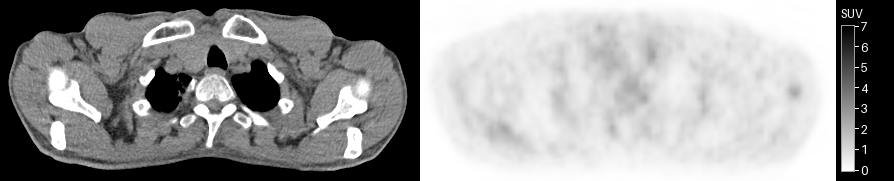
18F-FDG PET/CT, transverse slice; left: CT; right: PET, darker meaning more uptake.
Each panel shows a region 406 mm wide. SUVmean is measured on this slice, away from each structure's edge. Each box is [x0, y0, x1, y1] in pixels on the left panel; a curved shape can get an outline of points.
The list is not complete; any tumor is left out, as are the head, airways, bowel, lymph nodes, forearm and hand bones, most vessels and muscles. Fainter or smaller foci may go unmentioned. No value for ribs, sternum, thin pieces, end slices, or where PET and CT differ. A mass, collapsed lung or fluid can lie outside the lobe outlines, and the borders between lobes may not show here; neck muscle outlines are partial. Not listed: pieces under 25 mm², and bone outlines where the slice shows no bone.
The slice passes through the thoracic inlet.
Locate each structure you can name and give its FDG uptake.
Left upper lobe, [233, 62, 278, 110], SUVmean 0.5. Right upper lobe at [147, 69, 188, 110]. Left thyroid lobe at [210, 37, 235, 61]. Right thyroid lobe, [189, 37, 209, 65], SUVmean 1.5. Left deep back muscles, [218, 120, 244, 144], SUVmean 1.2. Right deep back muscles, [178, 119, 206, 142], SUVmean 1.2. The left clavicle is at [223, 15, 265, 43], SUVmean 1.1. Right clavicle, [144, 18, 193, 45], SUVmean 1.2. Left humerus at [357, 82, 368, 94]. The right humerus is at [49, 70, 67, 90]. Left scapula, [315, 85, 367, 158], SUVmean 0.9. Right scapula, [49, 78, 99, 121] and [51, 121, 65, 149], SUVmean 0.9. Vertebrae (parts of two levels), [196, 76, 232, 101] and [198, 105, 208, 110] and [222, 105, 235, 110] and outline 196,106 199,109 206,109 209,114 220,114 222,111 234,109 218,123 209,145 207,144 210,133 209,122 204,116 195,112 and [235, 113, 249, 127] and [181, 116, 194, 125], SUVmean 1.9. The right ribs are at [139, 71, 154, 85] and [133, 100, 149, 115]. Left ribs: [269, 65, 283, 82] and [278, 99, 292, 113] and [242, 106, 264, 124].